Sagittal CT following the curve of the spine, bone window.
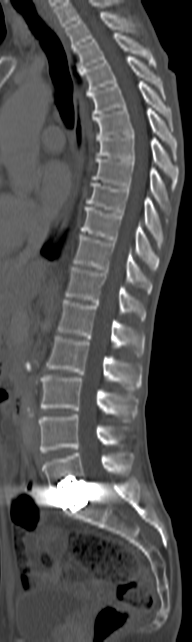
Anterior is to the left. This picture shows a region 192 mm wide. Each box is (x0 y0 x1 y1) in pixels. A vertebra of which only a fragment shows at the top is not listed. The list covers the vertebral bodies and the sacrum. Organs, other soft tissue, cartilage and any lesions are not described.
The T1 vertebra is at (56 3 77 24). T2: (66 23 89 44). The T3 vertebra is at (78 43 101 65). T4 at (86 64 114 88). The T5 vertebra is at (93 87 124 112). T6: (97 111 131 137). T7: (100 138 133 158). The T8 vertebra is at (97 159 133 185). The T9 vertebra is at (92 186 128 212). T10: (85 210 121 239). T11 at (75 237 113 268). T12: (67 269 104 299). The L1 vertebra is at (59 302 95 335). L2: (49 337 88 371). L3 at (42 375 82 407). The L4 vertebra is at (39 417 77 450). L5: (44 455 82 479). Sacrum and coccyx at (69 483 169 629).